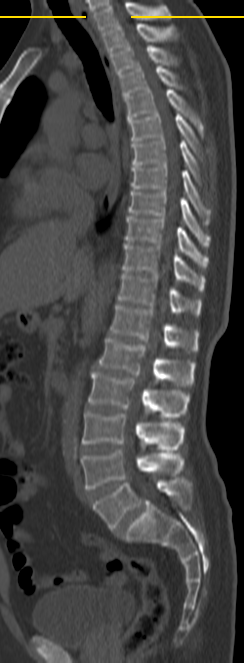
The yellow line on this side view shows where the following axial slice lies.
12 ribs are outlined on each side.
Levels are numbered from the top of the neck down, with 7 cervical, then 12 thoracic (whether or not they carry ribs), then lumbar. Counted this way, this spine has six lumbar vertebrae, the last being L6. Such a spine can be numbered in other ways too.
The line crosses the T1 vertebral body.
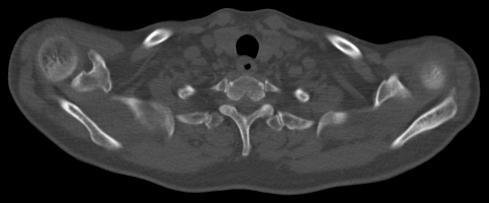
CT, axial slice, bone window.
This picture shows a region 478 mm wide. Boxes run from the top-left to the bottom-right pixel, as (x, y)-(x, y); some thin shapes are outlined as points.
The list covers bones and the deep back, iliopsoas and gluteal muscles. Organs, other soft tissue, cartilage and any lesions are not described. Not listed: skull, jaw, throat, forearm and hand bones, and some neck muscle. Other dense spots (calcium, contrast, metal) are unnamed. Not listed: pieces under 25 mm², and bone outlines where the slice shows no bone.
Labeled structures:
T1 vertebra: (226, 75)-(265, 101) and outline (221, 105) (234, 106) (243, 115) (260, 108) (266, 112) (253, 119) (249, 125) (248, 155) (243, 155) (240, 128) (228, 114) (221, 113)
Part of T2: (261, 105)-(282, 130) and (206, 112)-(222, 128)
Left 1st rib: (293, 89)-(308, 101) and (266, 81)-(279, 91)
Left 2nd rib: (277, 111)-(312, 128)
Right 1st rib: (178, 85)-(194, 98) and (212, 81)-(224, 90)
Right 2nd rib: (177, 112)-(209, 124)
Left clavicle: (326, 34)-(361, 61)
Right clavicle: (142, 28)-(172, 48)
Left humerus: (418, 61)-(448, 95)
Right humerus: (38, 36)-(79, 83)
Left scapula: outline (449, 71) (455, 100) (453, 116) (397, 147) (389, 147) (439, 101) (439, 94) (449, 80) and (373, 73)-(415, 109)
Right scapula: (69, 50)-(111, 94) and outline (53, 95) (77, 105) (122, 147) (111, 149) (95, 142) (86, 127) (66, 112) and (121, 99)-(137, 113) and (166, 119)-(172, 134)
Left deep back muscles: (252, 123)-(282, 155)
Right deep back muscles: (206, 122)-(237, 150)